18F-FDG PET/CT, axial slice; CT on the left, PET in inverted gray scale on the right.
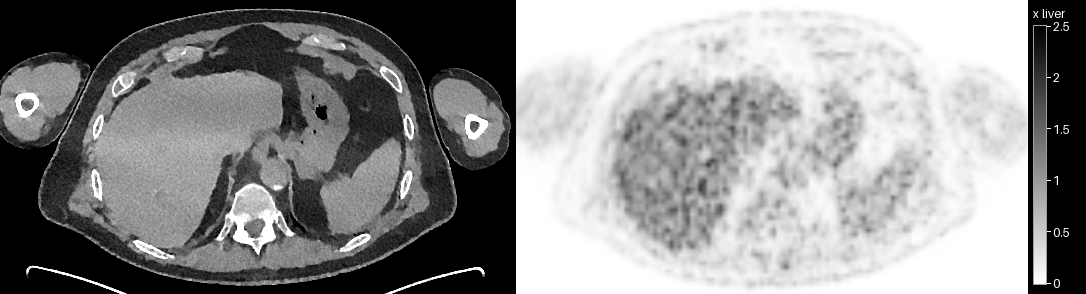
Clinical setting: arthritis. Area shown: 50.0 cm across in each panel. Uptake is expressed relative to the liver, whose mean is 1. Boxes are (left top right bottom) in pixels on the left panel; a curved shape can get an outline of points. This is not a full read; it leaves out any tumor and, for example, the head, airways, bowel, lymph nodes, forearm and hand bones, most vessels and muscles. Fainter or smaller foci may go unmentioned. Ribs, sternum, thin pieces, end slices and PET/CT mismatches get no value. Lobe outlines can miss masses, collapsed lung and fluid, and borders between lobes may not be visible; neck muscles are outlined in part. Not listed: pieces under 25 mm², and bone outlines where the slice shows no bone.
Abdomen.
Liver (96 70 283 247): here 1.0 times the whole liver's mean. Spleen (321 139 401 233): mean uptake 0.7 times the liver's. Stomach (282 65 349 178): mean uptake 0.7 times the liver's. Aorta, (259 159 286 189), mean uptake 0.7 times the liver's. Inferior vena cava at (222 142 244 155). Left deep back muscles (263 240 325 267): mean uptake 0.4 times the liver's. The right deep back muscles are at (191 243 253 267), mean uptake 0.4 times the liver's. Left humerus, (465 113 487 140), mean uptake 0.2 times the liver's. The right humerus is at (15 91 39 116), mean uptake 0.4 times the liver's. The vertebrae (parts of two levels) are at (230 184 275 236) and (235 236 274 253), mean uptake 0.6 times the liver's. Right ribs: (112 75 127 94) and (94 114 102 136) and (92 169 100 199) and (218 219 232 239) and (134 240 173 258). Left ribs: (380 68 400 91) and (405 115 413 137) and (401 171 411 197) and (275 213 294 234) and (339 234 370 251).